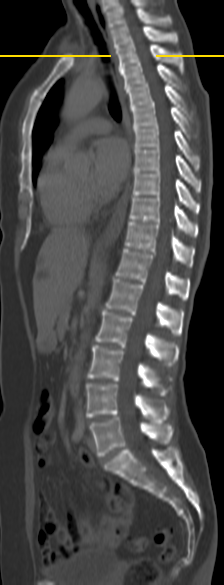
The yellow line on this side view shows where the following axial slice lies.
The line runs through the body of T3.
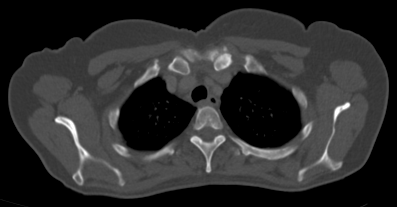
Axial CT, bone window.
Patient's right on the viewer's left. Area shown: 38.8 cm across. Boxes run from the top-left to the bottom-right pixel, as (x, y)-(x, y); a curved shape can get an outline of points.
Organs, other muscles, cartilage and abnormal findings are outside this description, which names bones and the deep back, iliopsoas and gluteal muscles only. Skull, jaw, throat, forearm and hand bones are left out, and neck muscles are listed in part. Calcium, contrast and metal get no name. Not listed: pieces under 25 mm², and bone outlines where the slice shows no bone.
| Structure | Location |
|---|---|
| T3 vertebra | (193, 106)-(222, 129) and outline (218, 135) (222, 135) (225, 140) (215, 147) (209, 160) (211, 169) (206, 171) (206, 156) (194, 143) (190, 142) (190, 138) (198, 136) (209, 143) |
| part of T4 | (232, 147)-(238, 154) |
| left 1st rib | (244, 56)-(266, 75) |
| left 2nd rib | (292, 89)-(306, 106) |
| left 3rd rib | (303, 123)-(311, 138) |
| left 4th rib | outline (231, 137) (256, 149) (294, 149) (283, 157) (267, 159) (243, 153) |
| right 1st rib | (133, 63)-(158, 86) |
| right 2nd rib | (109, 109)-(118, 128) |
| right 3rd rib | (113, 144)-(129, 155) |
| right 4th rib | (146, 144)-(174, 159) |
| sternum | (179, 48)-(224, 62) |
| left clavicle | (213, 53)-(232, 70) |
| right clavicle | (167, 55)-(189, 74) |
| left scapula | outline (345, 102) (349, 103) (349, 107) (338, 115) (328, 147) (328, 155) (341, 162) (341, 165) (336, 169) (323, 164) (315, 165) (304, 173) (302, 180) (299, 179) (298, 171) (321, 156) (332, 132) (334, 109) |
| right scapula | outline (57, 116) (72, 120) (80, 143) (91, 155) (117, 168) (122, 174) (122, 183) (117, 183) (118, 178) (111, 169) (91, 160) (82, 167) (83, 182) (80, 184) (73, 178) (79, 166) (78, 153) (70, 132) (55, 121) |
| left deep back muscles | (213, 147)-(242, 171) |
| right deep back muscles | (172, 147)-(203, 171) |